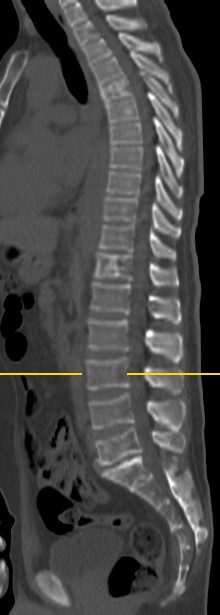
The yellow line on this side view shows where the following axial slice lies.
Level: L3.
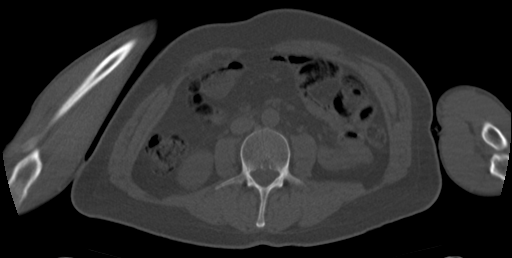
CT, axial slice, bone window.
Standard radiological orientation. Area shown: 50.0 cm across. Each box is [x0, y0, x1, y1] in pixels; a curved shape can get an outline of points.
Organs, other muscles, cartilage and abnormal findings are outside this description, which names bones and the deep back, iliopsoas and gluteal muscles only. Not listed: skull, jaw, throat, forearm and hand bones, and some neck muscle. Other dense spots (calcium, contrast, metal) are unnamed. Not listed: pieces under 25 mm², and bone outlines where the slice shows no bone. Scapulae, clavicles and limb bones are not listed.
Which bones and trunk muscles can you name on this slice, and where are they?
Anatomy:
- L3 vertebra: outline 264,128 285,137 290,149 288,173 300,182 283,179 280,187 275,185 270,189 263,208 263,225 258,227 258,189 248,185 245,179 217,186 243,172 241,145 249,134
- Left deep back muscles: [269, 189, 336, 229]
- Right deep back muscles: [194, 189, 256, 229]
- Left psoas: [292, 136, 314, 176]
- Right psoas: [215, 137, 236, 175]